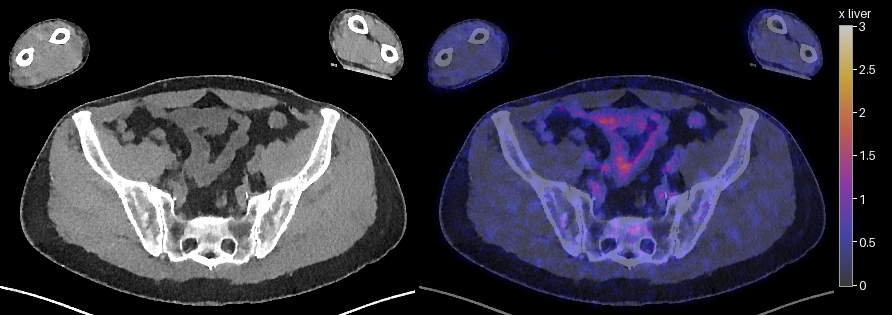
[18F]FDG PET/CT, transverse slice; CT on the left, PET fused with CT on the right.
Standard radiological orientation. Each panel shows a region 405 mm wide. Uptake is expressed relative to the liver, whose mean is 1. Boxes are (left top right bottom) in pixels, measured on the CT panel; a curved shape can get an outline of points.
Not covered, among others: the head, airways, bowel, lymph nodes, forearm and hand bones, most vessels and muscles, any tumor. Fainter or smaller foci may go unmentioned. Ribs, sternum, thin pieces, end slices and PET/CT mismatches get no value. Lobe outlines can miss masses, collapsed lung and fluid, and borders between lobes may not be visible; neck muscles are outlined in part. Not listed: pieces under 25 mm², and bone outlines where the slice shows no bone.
Pelvis.
The left iliac artery is at (255 145 262 152). Right iliac artery: (160 144 168 150). Left iliac vein: (248 156 259 173). The right iliac vein is at (166 151 176 167). Left deep back muscles: (220 265 239 278). Right deep back muscles (174 259 205 276): mean uptake 0.3 times the liver's. Left gluteus maximus, outline 361,205 370,208 370,220 345,246 268,278 254,275 255,268 284,245 325,230, mean uptake 0.2 times the liver's. The right gluteus maximus is at outline 52,193 59,194 78,214 98,227 153,256 167,268 167,275 151,276 137,272 72,240 58,226 52,213, mean uptake 0.2 times the liver's. Left gluteus medius outline 352,131 362,136 367,148 370,173 367,193 333,220 288,235 297,217 345,164: mean uptake 0.2 times the liver's. The right gluteus medius is at outline 55,147 62,147 83,178 125,214 130,229 126,232 112,229 96,216 67,203 55,192 51,179 51,154, mean uptake 0.2 times the liver's. The left gluteus minimus is at outline 338,124 347,130 344,164 324,189 306,196 306,190 325,172 331,161 332,139, mean uptake 0.2 times the liver's. The right gluteus minimus is at outline 69,130 74,131 80,152 110,185 113,195 92,183 77,169 69,155, mean uptake 0.3 times the liver's. Left iliopsoas, (257 119 322 183), mean uptake 0.2 times the liver's. Right iliopsoas (97 130 168 179): mean uptake 0.2 times the liver's. The left ilium is at outline 325,107 338,112 330,136 329,163 323,174 301,193 292,217 271,251 263,257 256,257 256,227 267,203 267,195 279,182 297,175 307,163 324,125 321,110, mean uptake 0.5 times the liver's. The right ilium is at outline 84,109 89,110 92,128 109,163 121,175 145,182 151,189 160,213 160,254 150,254 143,246 118,193 87,160 80,130 73,118 73,113, mean uptake 0.4 times the liver's. The sacrum is at (152 190 266 269), mean uptake 0.5 times the liver's.